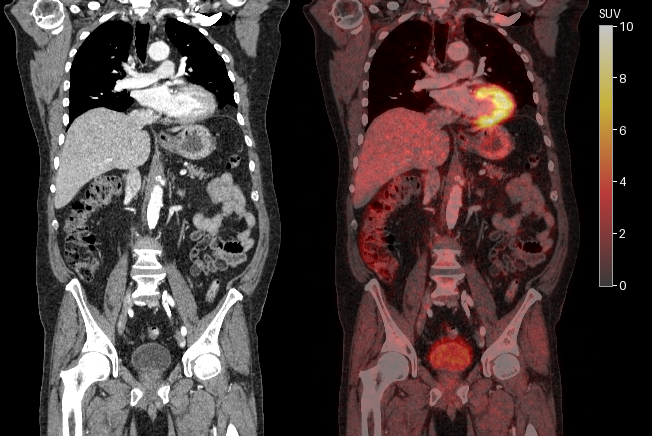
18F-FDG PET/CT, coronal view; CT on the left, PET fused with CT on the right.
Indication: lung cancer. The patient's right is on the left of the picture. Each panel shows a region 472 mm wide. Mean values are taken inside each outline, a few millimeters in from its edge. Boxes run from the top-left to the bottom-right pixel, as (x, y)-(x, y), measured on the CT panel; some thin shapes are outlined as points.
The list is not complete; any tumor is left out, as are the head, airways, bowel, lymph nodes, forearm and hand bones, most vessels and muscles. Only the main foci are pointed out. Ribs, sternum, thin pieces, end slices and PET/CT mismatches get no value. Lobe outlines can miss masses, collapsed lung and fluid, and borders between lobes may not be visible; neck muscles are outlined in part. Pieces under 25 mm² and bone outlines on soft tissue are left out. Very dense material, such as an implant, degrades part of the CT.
The plane lies in the middle of the trunk.
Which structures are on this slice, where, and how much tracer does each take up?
Left adrenal gland: (177, 188)-(184, 194) and (172, 176)-(174, 183). Urinary bladder (131, 342)-(169, 371): peak SUV 4.7 in this picture. Liver (54, 107)-(149, 209) and (172, 127)-(180, 130): SUVmean about 2.4. Right lower lobe, (68, 78)-(132, 125), SUVmean about 0.6, well below the liver. The left upper lobe is at (166, 18)-(236, 107), SUVmean about 0.5, well below the liver. The right upper lobe is at (70, 21)-(132, 82), SUVmean about 0.5, well below the liver. Pancreas (187, 165)-(212, 179): SUVmean about 1.7, below the liver. Stomach, (161, 124)-(212, 159), SUVmean about 2.5; in or next to it: peak SUV 9.7 in this picture. Myocardium outline (183, 83) (199, 84) (212, 93) (215, 108) (210, 115) (188, 123) (173, 120) (173, 118) (195, 116) (203, 112) (208, 106) (208, 101) (201, 93) (193, 89) (178, 91) (178, 86): SUVmean about 5.7, well above the liver. The left atrium is at (138, 84)-(177, 115), SUVmean about 1.9, below the liver. The right atrium is at (142, 109)-(151, 115). Left ventricle, (173, 90)-(207, 117), SUVmean about 4.8, well above the liver. Aorta (147, 176)-(161, 226) and (148, 41)-(168, 59): SUVmean about 1.8, below the liver. The left iliac artery is at (161, 292)-(174, 306) and (180, 326)-(186, 334). Left external iliac vein at (176, 330)-(184, 346). The left iliac vein is at (148, 298)-(158, 306). The right iliac vein is at (118, 288)-(130, 332). The inferior vena cava is at (126, 165)-(140, 197) and (129, 109)-(153, 132), SUVmean about 1.6, below the liver. Portal and splenic vein: (180, 169)-(186, 174) and (105, 158)-(111, 162). The pulmonary artery is at (121, 60)-(172, 87), SUVmean about 1.6, below the liver. Left gluteus medius, (230, 302)-(246, 357), SUVmean about 1.6. Right gluteus medius (53, 292)-(75, 368): SUVmean about 1.2. The left gluteus minimus is at (220, 313)-(234, 362), SUVmean about 1.1. Right gluteus minimus, outline (76, 307) (79, 308) (85, 322) (85, 339) (76, 355) (65, 363) (76, 342) (79, 331), SUVmean about 1.1. Left iliopsoas, outline (171, 263) (175, 266) (191, 292) (198, 319) (212, 310) (220, 301) (220, 298) (226, 295) (219, 312) (193, 342) (188, 342) (187, 340) (186, 325) (173, 299) (169, 280) and (211, 370)-(228, 397), SUVmean about 1.0. Right iliopsoas outline (122, 255) (126, 258) (126, 279) (109, 338) (89, 311) (86, 305) (86, 298) (98, 310) (104, 310) (107, 283) (112, 270): SUVmean about 1.0. The left ilium and acetabulum are at outline (230, 288) (237, 290) (241, 297) (227, 308) (219, 324) (216, 336) (218, 352) (203, 354) (195, 361) (192, 361) (190, 363) (191, 374) (186, 376) (182, 370) (182, 357) (220, 312), SUVmean about 1.4. The left pubic bone is at (158, 385)-(168, 402), SUVmean about 1.3. The right ilium and acetabulum are at outline (73, 278) (79, 283) (81, 297) (92, 318) (114, 348) (117, 366) (116, 376) (112, 374) (112, 365) (110, 363) (108, 365) (101, 357) (84, 355) (86, 353) (82, 350) (82, 347) (87, 339) (86, 322) (76, 298) (69, 289) (65, 289) (65, 285), SUVmean about 1.3. The right inferior pubic (ischiopubic) ramus is at (129, 388)-(141, 404), SUVmean about 1.2. Sacrum: (135, 302)-(144, 304). Right clavicle: (88, 1)-(98, 8). Left femur (194, 353)-(219, 379) and (226, 422)-(238, 435): SUVmean about 0.6. Right femur, (60, 352)-(108, 435), SUVmean about 0.7. Left humerus at (226, 0)-(244, 5). Right humerus, (32, 0)-(63, 29), SUVmean about 0.7. Right scapula: (51, 24)-(62, 33) and (71, 5)-(78, 12). The vertebrae (parts of four levels) are at (118, 0)-(127, 2) and (129, 0)-(150, 6) and (134, 9)-(147, 18) and (133, 249)-(160, 267) and (131, 274)-(163, 296), SUVmean about 2.2. Right ribs at (100, 13)-(114, 21) and (80, 31)-(88, 38) and (70, 49)-(75, 55) and (65, 62)-(70, 70) and (64, 80)-(69, 88) and (63, 98)-(69, 105) and (63, 114)-(67, 124) and (59, 133)-(63, 143) and (54, 156)-(58, 167) and (51, 184)-(53, 190) and (53, 220)-(57, 223). Left ribs: (178, 15)-(188, 22) and (198, 28)-(207, 34) and (214, 43)-(221, 50) and (222, 54)-(228, 61) and (227, 71)-(233, 80) and (233, 92)-(238, 102) and (237, 113)-(242, 123) and (245, 135)-(251, 145) and (249, 160)-(252, 169) and (252, 191)-(257, 199).
On PET there is increased uptake at (137, 345)-(147, 357), (145, 355)-(164, 363) and (159, 347)-(169, 361), in or next to the urinary bladder (highest among them: peak SUV 4.6 in this picture).